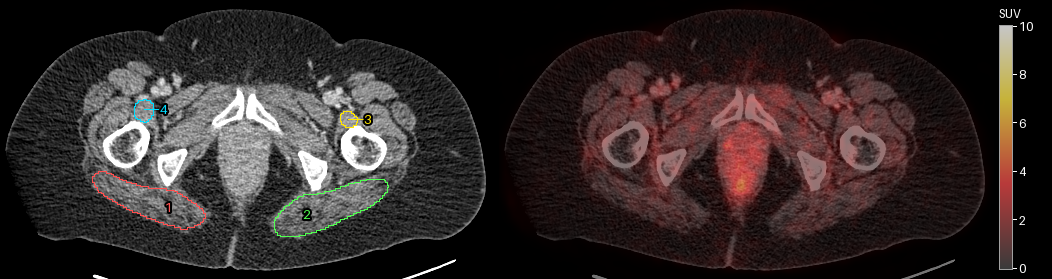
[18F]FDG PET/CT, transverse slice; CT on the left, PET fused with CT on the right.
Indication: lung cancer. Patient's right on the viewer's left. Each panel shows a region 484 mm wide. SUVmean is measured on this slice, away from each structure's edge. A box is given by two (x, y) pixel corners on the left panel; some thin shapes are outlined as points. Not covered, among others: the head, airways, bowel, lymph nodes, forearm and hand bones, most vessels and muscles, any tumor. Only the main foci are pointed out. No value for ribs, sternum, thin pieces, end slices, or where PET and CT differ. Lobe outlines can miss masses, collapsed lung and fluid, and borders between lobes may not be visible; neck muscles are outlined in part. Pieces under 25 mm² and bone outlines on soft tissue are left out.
The slice passes through the pelvis.
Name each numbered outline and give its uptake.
1: right gluteus maximus, SUVmean 0.8
2: left gluteus maximus, SUVmean 0.7
3: left iliopsoas, SUVmean 1.3
4: right iliopsoas, SUVmean 1.2
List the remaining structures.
Left ischium: (298, 149)-(327, 190); SUVmean 1.0
Left pubic bone: outline (251, 93) (276, 120) (282, 136) (256, 119) (248, 118) (246, 108); SUVmean 1.6
Right ischium: (158, 149)-(187, 185); SUVmean 1.0
Right pubic bone: (212, 89)-(243, 130); SUVmean 1.6
Left femur: (341, 126)-(386, 170); SUVmean 0.8
Right femur: (102, 121)-(149, 168); SUVmean 0.7